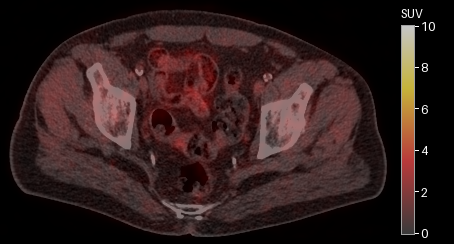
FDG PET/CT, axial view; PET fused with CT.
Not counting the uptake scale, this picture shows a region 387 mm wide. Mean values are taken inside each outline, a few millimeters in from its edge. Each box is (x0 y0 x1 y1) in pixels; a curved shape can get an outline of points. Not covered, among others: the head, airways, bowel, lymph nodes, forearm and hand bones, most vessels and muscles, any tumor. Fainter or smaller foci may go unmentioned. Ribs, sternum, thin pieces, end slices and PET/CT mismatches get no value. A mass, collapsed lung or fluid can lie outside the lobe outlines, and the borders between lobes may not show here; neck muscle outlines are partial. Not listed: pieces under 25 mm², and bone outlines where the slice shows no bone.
Pelvic level.
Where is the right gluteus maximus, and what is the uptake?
Outline 43,136 52,137 63,147 109,165 138,183 158,202 158,215 145,215 101,190 57,178 43,170 39,164; mean SUV 0.7.
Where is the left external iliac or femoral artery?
At (264 73 272 81).
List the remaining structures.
Left iliopsoas muscle: (262 62 329 99); mean SUV 1.0
Right external iliac vein: (137 76 147 90)
Left gluteus minimus: outline 325,88 333,90 326,122 298,155 287,159 288,151 302,135; mean SUV 0.9
Left external iliac vein: (254 79 264 95)
Left gluteus maximus: outline 342,156 349,157 364,171 360,184 350,189 285,202 241,218 228,218 220,212 224,205 245,191 274,180 310,173; mean SUV 0.6
Sacrum: (162 200 212 218)
Left iliac bone and acetabulum: (257 83 312 158); mean SUV 1.0
Right gluteus medius: (37 73 78 144); mean SUV 1.3
Right external iliac artery: (134 66 143 75)
Right iliac bone and acetabulum: (87 63 135 149); mean SUV 1.2
Right iliopsoas muscle: (82 48 136 93); mean SUV 0.9
Right gluteus minimus: (65 68 99 136); mean SUV 1.1
Left gluteus medius: (302 91 356 167); mean SUV 1.0